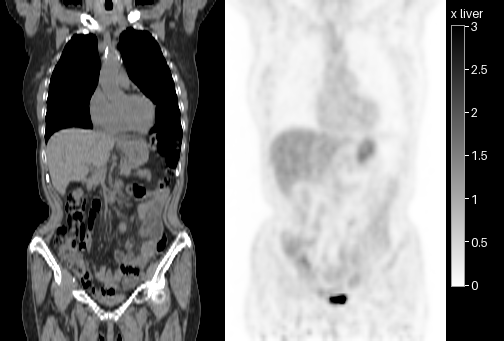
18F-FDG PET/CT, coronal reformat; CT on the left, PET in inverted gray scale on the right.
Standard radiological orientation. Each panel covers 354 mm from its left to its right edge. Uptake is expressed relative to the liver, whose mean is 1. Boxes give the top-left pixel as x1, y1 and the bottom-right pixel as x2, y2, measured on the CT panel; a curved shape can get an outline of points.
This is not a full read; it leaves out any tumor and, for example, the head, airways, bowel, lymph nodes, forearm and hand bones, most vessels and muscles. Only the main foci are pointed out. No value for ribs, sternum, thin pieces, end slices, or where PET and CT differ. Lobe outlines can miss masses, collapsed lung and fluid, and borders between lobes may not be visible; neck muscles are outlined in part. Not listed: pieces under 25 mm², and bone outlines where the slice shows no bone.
The plane lies in the middle of the trunk.
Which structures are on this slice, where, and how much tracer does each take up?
The bladder is at x1=99 y1=294 x2=125 y2=306, peak above the display maximum of 3 x liver. Liver, x1=46 y1=128 x2=115 y2=196, here 1.0 times the whole liver's mean. Lower lobe of the left lung, x1=151 y1=100 x2=181 y2=140, about 0.1 x liver. Lower lobe of the right lung: outline 53,119 74,119 75,122 91,122 92,127 79,127 78,124 59,127 58,130 52,130 47,140 45,140 46,122 52,122. Middle lobe of the right lung x1=45 y1=91 x2=92 y2=121: about 0.1 x liver. Upper lobe of the left lung, x1=119 y1=28 x2=176 y2=108, about 0.1 x liver. The upper lobe of the right lung is at x1=48 y1=34 x2=99 y2=96, about 0.1 x liver. Pancreas x1=87 y1=169 x2=105 y2=190 and x1=121 y1=163 x2=131 y2=174: about 0.7 x liver. Stomach with its contents x1=119 y1=141 x2=148 y2=168: about 1.0 x liver. Left lobe of the thyroid: x1=109 y1=0 x2=121 y2=21. Right lobe of the thyroid at x1=97 y1=0 x2=109 y2=24. Heart muscle: outline 127,94 142,94 143,97 148,97 150,102 153,103 155,118 152,127 146,130 145,134 138,134 137,130 130,130 121,121 117,106 122,109 122,112 134,128 148,127 151,121 151,106 144,99 139,99 138,96 135,99 130,99. Right atrium x1=89 y1=91 x2=115 y2=127: about 0.6 x liver. Left ventricle, x1=117 y1=97 x2=150 y2=127, about 0.7 x liver. Right ventricle, x1=105 y1=109 x2=128 y2=130, about 0.6 x liver. Aorta, x1=100 y1=50 x2=121 y2=99, about 0.6 x liver. Right external iliac or femoral artery at x1=73 y1=275 x2=76 y2=284. The left external iliac or femoral vein is at x1=140 y1=272 x2=144 y2=284. Right external iliac or femoral vein at x1=75 y1=282 x2=77 y2=287. Pulmonary artery, x1=117 y1=69 x2=129 y2=87, about 0.6 x liver. Left gluteus medius, x1=179 y1=250 x2=189 y2=290, about 0.2 x liver. The right gluteus medius is at x1=32 y1=266 x2=39 y2=290. Left gluteus minimus, x1=169 y1=257 x2=179 y2=293, about 0.3 x liver. Right gluteus minimus at x1=38 y1=253 x2=49 y2=287. Left iliopsoas muscle, x1=152 y1=300 x2=169 y2=318 and x1=143 y1=257 x2=161 y2=281, about 0.3 x liver. The right iliopsoas muscle is at x1=55 y1=263 x2=72 y2=312, about 0.3 x liver. Left pelvic bone outline 181,232 185,232 189,238 190,246 181,246 174,253 170,265 167,266 164,272 163,287 153,287 148,299 141,299 140,302 129,302 116,321 109,318 109,313 114,313 115,310 122,307 123,303 130,299 137,288 145,285 146,282 152,281 158,266 168,256 169,250: about 0.4 x liver. Right iliac bone outline 33,238 41,238 51,253 52,259 60,272 59,284 55,281 53,269 48,265 42,253 37,252 36,249 33,249 32,252 30,249: about 0.3 x liver. Right pubis at outline 72,291 84,291 100,310 107,313 107,318 100,318 91,309 88,302 76,299. Left clavicle: x1=129 y1=9 x2=139 y2=21. Right clavicle at x1=81 y1=16 x2=97 y2=27. The left femur is at x1=151 y1=291 x2=164 y2=302. The right ribs are at x1=78 y1=28 x2=88 y2=33 and x1=56 y1=53 x2=60 y2=58 and x1=50 y1=66 x2=52 y2=71 and x1=45 y1=78 x2=49 y2=87 and x1=43 y1=94 x2=47 y2=99 and x1=42 y1=109 x2=45 y2=118 and x1=42 y1=125 x2=44 y2=134 and x1=42 y1=150 x2=45 y2=162. The left ribs are at x1=134 y1=22 x2=142 y2=30 and x1=153 y1=34 x2=156 y2=40 and x1=162 y1=50 x2=166 y2=55 and x1=168 y1=63 x2=171 y2=68 and x1=173 y1=75 x2=176 y2=80 and x1=176 y1=88 x2=180 y2=96 and x1=179 y1=103 x2=183 y2=112 and x1=181 y1=122 x2=184 y2=130 and x1=181 y1=144 x2=183 y2=149 and x1=178 y1=163 x2=180 y2=168.